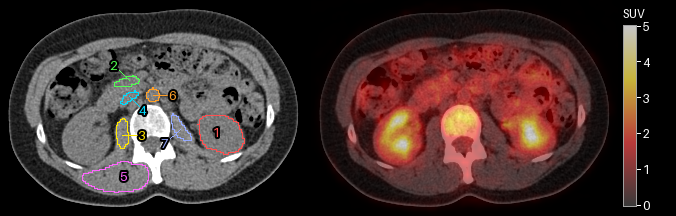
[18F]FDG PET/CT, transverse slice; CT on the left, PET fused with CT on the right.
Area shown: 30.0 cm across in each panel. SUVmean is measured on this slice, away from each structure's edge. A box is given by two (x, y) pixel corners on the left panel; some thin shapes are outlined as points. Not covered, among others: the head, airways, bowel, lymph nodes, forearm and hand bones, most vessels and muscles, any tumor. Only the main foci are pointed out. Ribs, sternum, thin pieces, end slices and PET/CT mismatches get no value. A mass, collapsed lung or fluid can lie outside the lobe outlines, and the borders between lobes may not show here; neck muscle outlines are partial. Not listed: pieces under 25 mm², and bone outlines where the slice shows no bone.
Abdomen.
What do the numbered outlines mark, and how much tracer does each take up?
1: left kidney, SUVmean 3.1
2: pancreas
3: right psoas, SUVmean 0.7
4: inferior vena cava
5: right deep back muscles, SUVmean 0.5
6: aorta
7: left psoas
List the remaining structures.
Right kidney: (62, 107)-(110, 161); SUVmean 3.1
Liver: (46, 92)-(48, 101)
Left deep back muscles: (163, 150)-(222, 188); SUVmean 0.4
Vertebrae (parts of two levels): (131, 105)-(175, 161) and (139, 150)-(167, 181); SUVmean 2.9
Right ribs: (37, 124)-(44, 140) and (65, 161)-(79, 168)
Left ribs: (268, 104)-(273, 124) and (222, 153)-(241, 160)
On PET there is increased uptake at (213, 124)-(226, 142), in or next to the left kidney (peak above SUV 5, the top of the scale). On PET there is increased uptake at (80, 116)-(93, 127) and (84, 139)-(96, 150), in or next to the right kidney (highest among them: peak above SUV 5, the top of the scale).